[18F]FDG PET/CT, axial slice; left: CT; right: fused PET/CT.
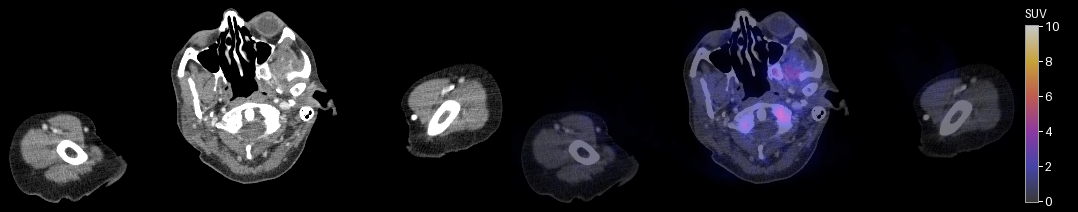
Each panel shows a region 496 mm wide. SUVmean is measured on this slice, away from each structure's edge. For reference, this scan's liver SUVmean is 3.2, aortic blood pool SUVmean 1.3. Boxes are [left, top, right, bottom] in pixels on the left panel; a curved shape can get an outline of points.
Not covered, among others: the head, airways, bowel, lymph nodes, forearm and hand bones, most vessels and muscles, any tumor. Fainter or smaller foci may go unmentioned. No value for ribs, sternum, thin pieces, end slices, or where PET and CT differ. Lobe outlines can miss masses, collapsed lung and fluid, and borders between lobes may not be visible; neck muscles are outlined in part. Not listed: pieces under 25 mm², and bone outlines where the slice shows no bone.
Level of the upper cervical spine.
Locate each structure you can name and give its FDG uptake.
[{"structure": "left humerus", "location": "[428, 100, 459, 135]", "uptake": "SUVmean about 0.3"}, {"structure": "right humerus", "location": "[57, 140, 87, 164]", "uptake": "SUVmean about 0.4"}, {"structure": "cervical vertebrae (parts of two levels)", "location": "outline 243,104 256,105 246,106 240,110 239,128 228,131 215,125 217,122 225,121 223,116 229,110 and [260, 104, 279, 131] and [245, 109, 253, 118] and [246, 146, 250, 157]"}]